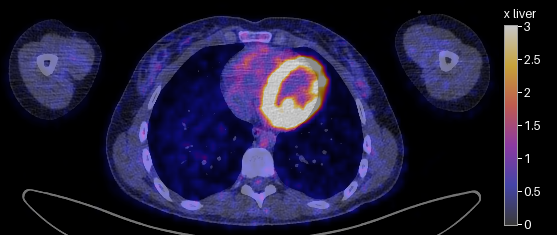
18F-FDG PET/CT, axial slice; PET fused with CT.
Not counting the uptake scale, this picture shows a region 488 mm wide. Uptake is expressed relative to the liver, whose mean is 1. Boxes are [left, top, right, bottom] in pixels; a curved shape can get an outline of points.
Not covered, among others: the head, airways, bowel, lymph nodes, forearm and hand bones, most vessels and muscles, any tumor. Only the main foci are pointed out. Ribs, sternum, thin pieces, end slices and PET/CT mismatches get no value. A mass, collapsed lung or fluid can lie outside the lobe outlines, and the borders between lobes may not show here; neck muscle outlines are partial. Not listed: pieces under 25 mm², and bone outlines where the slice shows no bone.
Chest.
Structures:
Lower lobe of the left lung: [274, 106, 363, 198]; about 0.3 x liver
Lower lobe of the right lung: [148, 95, 253, 200]; about 0.4 x liver
Middle lobe of the right lung: [159, 44, 242, 102]; about 0.2 x liver
Upper lobe of the left lung: [298, 47, 354, 112]; about 0.9 x liver
Heart muscle: outline 297,62 312,68 318,82 318,97 303,123 292,129 279,129 270,121 293,121 307,109 313,89 310,76 301,69 291,72 267,94 263,110 259,106 259,93 280,68; above the display maximum of 3 x liver
Left atrium: [262, 111, 270, 120]
Right atrium: [224, 81, 256, 118]; about 0.7 x liver
Left ventricle: [264, 70, 312, 121]; about 2.1 x liver
Right ventricle: [230, 47, 298, 95]; about 1.1 x liver
Aorta: [260, 132, 276, 148]; about 0.9 x liver
Left paraspinal muscles: [265, 195, 303, 215]; about 0.3 x liver
Right paraspinal muscles: [214, 195, 256, 215]; about 0.3 x liver
Left humerus: [439, 51, 458, 71]; about 0.2 x liver
Right humerus: [37, 54, 57, 75]; about 0.3 x liver
Sternum: [239, 31, 271, 41]
Vertebra: [242, 148, 273, 178] and [242, 187, 275, 206]
Right ribs: [148, 87, 159, 109] and [140, 122, 147, 141] and [143, 150, 152, 170] and [154, 179, 172, 201] and [182, 201, 203, 209]
Left ribs: [356, 101, 364, 124] and [364, 136, 370, 153] and [359, 159, 366, 177] and [342, 182, 356, 200] and [308, 201, 327, 207]